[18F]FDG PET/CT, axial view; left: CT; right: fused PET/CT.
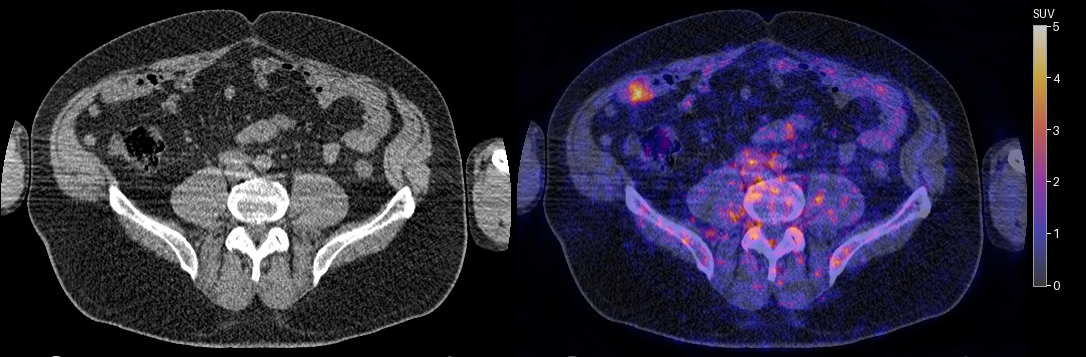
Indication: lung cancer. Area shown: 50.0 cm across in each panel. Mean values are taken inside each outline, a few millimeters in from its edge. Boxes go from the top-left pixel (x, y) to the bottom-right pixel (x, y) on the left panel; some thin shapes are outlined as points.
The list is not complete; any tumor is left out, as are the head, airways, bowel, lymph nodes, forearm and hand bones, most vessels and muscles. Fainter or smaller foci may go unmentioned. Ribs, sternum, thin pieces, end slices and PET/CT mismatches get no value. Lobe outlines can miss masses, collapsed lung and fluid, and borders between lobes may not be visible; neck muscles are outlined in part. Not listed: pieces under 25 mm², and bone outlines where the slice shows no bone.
Lower abdomen, at the iliac crests.
| Structure | Location | Uptake |
|---|---|---|
| left common iliac artery | (254, 155) to (271, 171) | - |
| right iliac artery | (220, 150) to (248, 165) | SUVmean 2.1 |
| left common iliac vein | (243, 169) to (250, 176) | - |
| right common iliac vein | (226, 167) to (239, 180) | - |
| left deep back muscles | (264, 252) to (308, 306) | SUVmean 0.9 |
| right deep back muscles | (201, 244) to (248, 306) | SUVmean 0.9 |
| left gluteus medius | outline (394, 221) (399, 221) (402, 228) (390, 245) (370, 256) (335, 266) (341, 250) | SUVmean 0.6 |
| right gluteus medius | outline (118, 218) (137, 224) (168, 244) (173, 250) (174, 262) (166, 262) (132, 240) (118, 226) | SUVmean 0.8 |
| left psoas | (292, 173) to (344, 225) | SUVmean 1.2 |
| right psoas | (172, 167) to (225, 225) | SUVmean 1.1 |
| left ilium | outline (405, 186) (410, 189) (414, 201) (410, 216) (392, 220) (343, 246) (314, 285) (312, 270) (318, 250) (341, 233) (370, 223) (385, 211) (395, 193) | SUVmean 1.4 |
| right ilium | outline (111, 184) (144, 217) (176, 230) (188, 241) (197, 260) (194, 279) (181, 266) (177, 253) (165, 240) (112, 208) (109, 203) | SUVmean 1.5 |
| vertebrae (parts of two levels) | (228, 178) to (288, 219) and (257, 218) to (263, 222) and (226, 227) to (243, 248) and (269, 227) to (288, 249) and outline (241, 233) (250, 240) (255, 250) (266, 242) (269, 233) (273, 233) (282, 247) (282, 251) (275, 249) (259, 258) (259, 277) (256, 280) (252, 279) (254, 260) (251, 255) (232, 246) | SUVmean 1.4 |
There is increased uptake outside the named organs at (118, 89) to (124, 97) (peak SUV 4.9 in this picture).